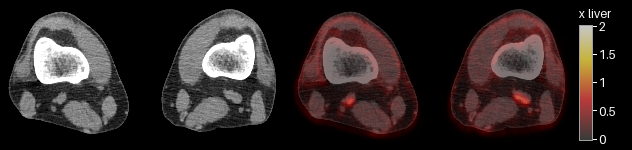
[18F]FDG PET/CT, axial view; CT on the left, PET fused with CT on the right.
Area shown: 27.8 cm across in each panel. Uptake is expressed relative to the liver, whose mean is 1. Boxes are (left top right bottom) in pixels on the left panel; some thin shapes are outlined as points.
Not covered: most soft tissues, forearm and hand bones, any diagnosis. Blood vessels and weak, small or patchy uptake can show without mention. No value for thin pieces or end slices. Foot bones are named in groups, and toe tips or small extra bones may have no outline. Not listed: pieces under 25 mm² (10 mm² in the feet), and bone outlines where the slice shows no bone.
Thigh level.
| Structure | Location | Uptake |
|---|---|---|
| left femur | (202 34 254 79) | mean uptake 0.1 times the liver's |
| right femur | (33 37 89 83) | mean uptake 0.1 times the liver's |